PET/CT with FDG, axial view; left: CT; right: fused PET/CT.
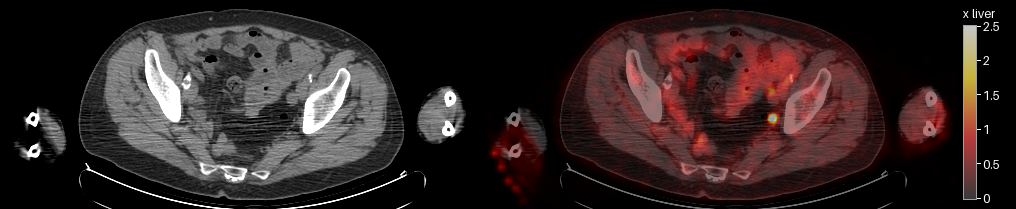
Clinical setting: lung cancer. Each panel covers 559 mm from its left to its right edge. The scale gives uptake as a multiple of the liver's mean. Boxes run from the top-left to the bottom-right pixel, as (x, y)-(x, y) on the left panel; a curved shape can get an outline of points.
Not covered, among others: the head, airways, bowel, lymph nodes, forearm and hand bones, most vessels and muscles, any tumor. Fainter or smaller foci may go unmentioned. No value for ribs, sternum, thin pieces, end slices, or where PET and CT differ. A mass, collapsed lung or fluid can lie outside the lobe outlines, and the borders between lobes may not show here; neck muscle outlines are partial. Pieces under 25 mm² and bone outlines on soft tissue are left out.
The slice passes through the pelvis.
The left external iliac artery is at (305, 71)-(315, 83). Right external iliac artery at (182, 73)-(191, 88). The left external iliac vein is at (296, 80)-(307, 98). Right external iliac vein: (185, 85)-(195, 98). The left gluteus maximus is at outline (377, 131) (371, 147) (352, 160) (282, 180) (272, 179) (277, 170) (310, 149) (335, 145) (349, 137), mean uptake 0.3 times the liver's. The right gluteus maximus is at outline (112, 108) (138, 120) (182, 151) (196, 165) (198, 175) (188, 174) (128, 141) (113, 120), mean uptake 0.2 times the liver's. Left gluteus medius outline (361, 70) (368, 70) (382, 87) (378, 130) (331, 142) (315, 143) (354, 116) (360, 108): mean uptake 0.3 times the liver's. The right gluteus medius is at (106, 46)-(150, 120) and (152, 122)-(165, 132), mean uptake 0.2 times the liver's. Left gluteus minimus at outline (355, 69) (359, 71) (357, 102) (338, 124) (328, 128) (349, 96) (352, 72). The right gluteus minimus is at outline (135, 44) (141, 47) (143, 77) (157, 101) (160, 114) (145, 102) (133, 78) (131, 56), mean uptake 0.3 times the liver's. Left iliopsoas, outline (340, 53) (347, 56) (347, 61) (337, 69) (325, 86) (306, 94) (308, 86), mean uptake 0.3 times the liver's. Right iliopsoas, (150, 36)-(181, 83), mean uptake 0.2 times the liver's. Left ilium, (303, 69)-(349, 133), mean uptake 0.5 times the liver's. Right ilium (145, 49)-(179, 121): mean uptake 0.4 times the liver's. The sacrum is at (200, 163)-(246, 180) and (252, 171)-(268, 178), mean uptake 0.2 times the liver's.
There is increased uptake outside the named organs at (287, 114)-(295, 121) (peak above 2.5 times the liver's mean, the top of the scale).